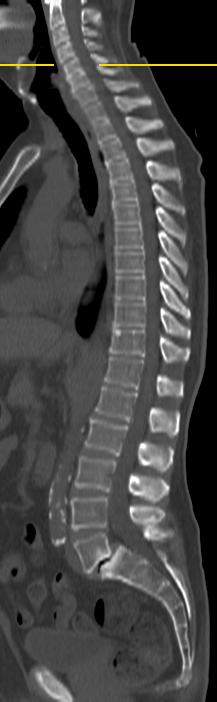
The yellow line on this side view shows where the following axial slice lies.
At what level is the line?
The line runs through the body of C5.
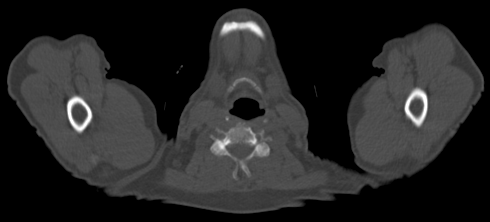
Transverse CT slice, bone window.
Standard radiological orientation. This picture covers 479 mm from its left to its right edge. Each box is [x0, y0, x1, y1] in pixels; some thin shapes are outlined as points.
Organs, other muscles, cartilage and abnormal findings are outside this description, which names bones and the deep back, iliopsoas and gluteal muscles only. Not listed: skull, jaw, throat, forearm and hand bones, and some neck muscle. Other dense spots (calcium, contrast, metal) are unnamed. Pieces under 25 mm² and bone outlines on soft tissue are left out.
C5: outline 233,127 249,127 255,133 257,148 268,152 268,155 252,155 246,159 251,175 247,175 238,164 255,149 255,143 227,143 225,148 229,155 215,154 210,149 215,142 210,135 219,141 226,137 216,129 228,132 and [258, 130, 271, 140] and [233, 167, 237, 178]. Part of C6 at [258, 143, 269, 151]. The left humerus is at [404, 88, 427, 128]. Right humerus: [67, 95, 92, 134]. The right scapula is at [90, 156, 97, 164]. Left paraspinal muscles (part) at [252, 163, 271, 183]. The right paraspinal muscles (part) are at [212, 167, 228, 182].